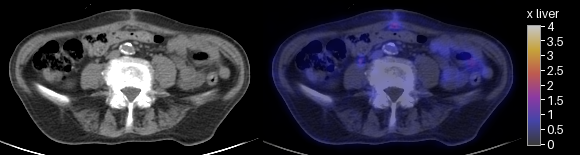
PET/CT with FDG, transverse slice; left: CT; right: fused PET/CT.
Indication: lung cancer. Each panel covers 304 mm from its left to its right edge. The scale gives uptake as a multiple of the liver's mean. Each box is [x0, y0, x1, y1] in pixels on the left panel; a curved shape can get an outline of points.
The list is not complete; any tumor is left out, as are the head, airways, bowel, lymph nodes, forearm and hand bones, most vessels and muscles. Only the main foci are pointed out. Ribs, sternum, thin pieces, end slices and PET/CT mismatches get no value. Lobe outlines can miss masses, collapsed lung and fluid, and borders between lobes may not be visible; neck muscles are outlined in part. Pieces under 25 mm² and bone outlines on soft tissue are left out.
Lower abdomen, at the iliac crests.
Anatomy and uptake:
- Left paraspinal muscles: [136, 108, 182, 134]; about 0.3 x liver
- Right paraspinal muscles: [75, 107, 124, 135]; about 0.3 x liver
- Left psoas muscle: [153, 56, 174, 86]; about 0.3 x liver
- Right psoas muscle: [81, 64, 101, 88]; about 0.3 x liver
- Right iliac bone: [39, 86, 68, 103]
- Vertebrae (parts of two levels): outline 123,64 135,64 145,68 150,77 151,89 167,94 156,96 149,104 143,98 135,100 129,124 129,104 139,95 140,88 131,85 120,88 125,98 117,99 112,105 106,102 105,95 95,94 108,92 112,88 109,73 115,66 and [113, 100, 123, 108] and [138, 100, 147, 107]